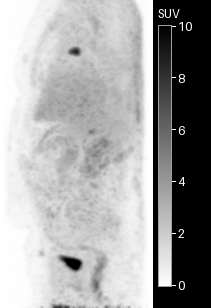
MIP of an FDG PET scan, seen from the left side, shoulders to thighs, in inverted gray scale.
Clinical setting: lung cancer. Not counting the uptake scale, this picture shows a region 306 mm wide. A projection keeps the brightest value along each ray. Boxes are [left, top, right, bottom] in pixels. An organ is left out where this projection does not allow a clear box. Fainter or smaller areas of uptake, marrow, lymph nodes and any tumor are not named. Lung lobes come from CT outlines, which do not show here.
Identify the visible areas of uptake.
From top to bottom:
Liver: [30, 66, 118, 141]; projected value about SUV 3.2
Urinary bladder: [52, 253, 83, 273]; peak above SUV 10, the top of the scale
Kidney region: [76, 130, 119, 182]; peak SUV 5.0 in this picture
A focus of increased uptake lies at the level of the chest, at [67, 46, 81, 57]; peak SUV 8.8 in this picture. A focus of increased uptake lies at the level of the region below the hip bones, at [51, 302, 70, 307]; peak SUV 8.2 in this picture.
Further areas of uptake project over the abdomen or pelvis at [90, 262, 103, 293]; peak SUV 6.2 in this picture.